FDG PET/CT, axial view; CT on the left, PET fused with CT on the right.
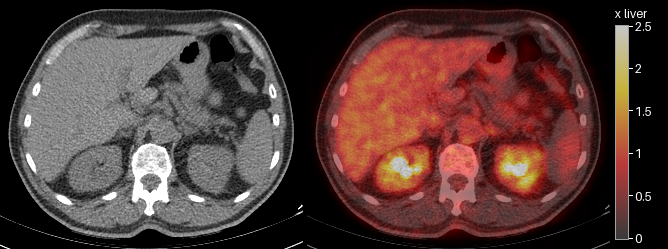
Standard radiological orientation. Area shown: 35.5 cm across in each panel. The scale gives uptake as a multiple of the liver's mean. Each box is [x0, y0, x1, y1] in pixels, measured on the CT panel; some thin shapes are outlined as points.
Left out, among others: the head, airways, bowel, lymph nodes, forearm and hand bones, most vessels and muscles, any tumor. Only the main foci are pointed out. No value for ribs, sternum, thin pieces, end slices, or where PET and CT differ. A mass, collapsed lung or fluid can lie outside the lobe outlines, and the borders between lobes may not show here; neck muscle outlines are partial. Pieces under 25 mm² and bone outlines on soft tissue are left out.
The slice passes through the abdomen.
Left adrenal gland at [183, 122, 197, 134]. Right adrenal gland: [117, 130, 131, 137]. The left kidney is at [188, 144, 233, 192], mean uptake 1.8 times the liver's. Right kidney, [69, 146, 120, 191], mean uptake 1.9 times the liver's. Liver [29, 35, 193, 180]: mean uptake on this slice 1.0 times the whole liver's mean. Pancreas, outline 165,83 183,85 186,93 195,99 199,110 209,112 211,116 227,117 229,123 206,127 194,123 181,109 180,97 162,88, mean uptake 0.7 times the liver's. The spleen is at [237, 110, 271, 183], mean uptake 0.6 times the liver's. Stomach, [174, 40, 209, 98], mean uptake 0.7 times the liver's. Aorta, [149, 119, 174, 142], mean uptake 0.8 times the liver's. Inferior vena cava at [120, 112, 142, 128]. Left deep back muscles [156, 194, 225, 222]: mean uptake 0.3 times the liver's. The right deep back muscles are at [77, 196, 142, 223], mean uptake 0.3 times the liver's. Vertebrae (parts of two levels), [132, 144, 170, 201] and [137, 190, 160, 214], mean uptake 1.0 times the liver's. The right ribs are at [33, 83, 39, 95] and [25, 114, 29, 126] and [26, 154, 35, 171] and [102, 193, 115, 199] and [56, 195, 71, 204]. Left ribs at [269, 85, 275, 97] and [274, 115, 278, 125] and [271, 152, 278, 167] and [235, 192, 249, 201] and [189, 195, 203, 201].
Increased uptake in or close to the left kidney lies at [196, 161, 220, 175] and [216, 178, 221, 182]; brightest of these: peak above 2.5 times the liver's mean, the top of the scale. On PET there is increased uptake at [82, 157, 113, 177], in or next to the right kidney (peak above 2.5 times the liver's mean, the top of the scale).